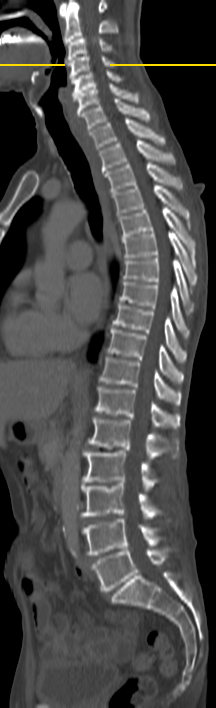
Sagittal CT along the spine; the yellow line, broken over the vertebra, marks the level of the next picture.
The line crosses the C4 vertebral body.
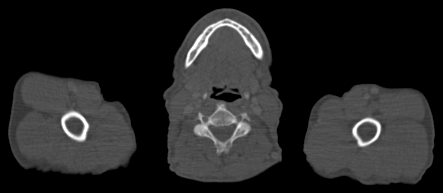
Axial CT, bone window.
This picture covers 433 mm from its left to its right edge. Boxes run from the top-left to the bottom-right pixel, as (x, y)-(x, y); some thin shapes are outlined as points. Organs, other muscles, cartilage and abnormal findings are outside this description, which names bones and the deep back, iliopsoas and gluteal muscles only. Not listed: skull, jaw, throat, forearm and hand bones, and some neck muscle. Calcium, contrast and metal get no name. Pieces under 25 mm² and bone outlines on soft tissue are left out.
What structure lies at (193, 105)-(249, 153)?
C4 vertebra.
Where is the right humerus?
At (61, 110)-(89, 142).
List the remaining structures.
Left humerus: (351, 117)-(380, 148)